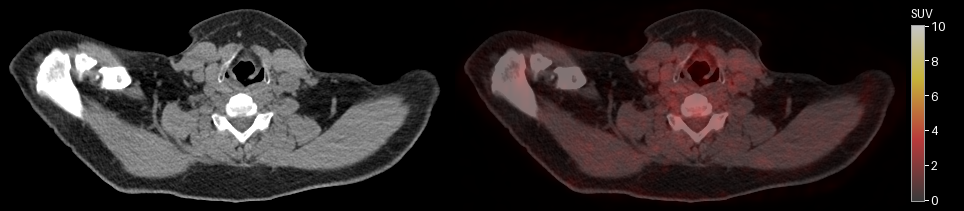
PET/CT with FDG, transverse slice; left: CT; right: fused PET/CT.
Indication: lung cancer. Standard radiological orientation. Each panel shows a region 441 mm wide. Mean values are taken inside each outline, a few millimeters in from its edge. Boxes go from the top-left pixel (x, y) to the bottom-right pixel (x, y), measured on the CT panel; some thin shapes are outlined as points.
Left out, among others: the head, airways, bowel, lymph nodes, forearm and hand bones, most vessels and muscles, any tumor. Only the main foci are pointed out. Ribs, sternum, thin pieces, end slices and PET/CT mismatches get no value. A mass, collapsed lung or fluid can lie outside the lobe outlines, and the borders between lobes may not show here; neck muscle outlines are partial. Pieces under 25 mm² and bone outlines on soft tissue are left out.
Level of the middle cervical spine.
On this slice:
- Left deep back muscles (part): (254, 136) to (274, 155); SUVmean 0.7
- Right deep back muscles (part): (203, 135) to (230, 157); SUVmean 0.9
- Right clavicle: (75, 54) to (131, 88); SUVmean 0.5
- Right scapula: (37, 50) to (86, 119); SUVmean 0.8
- Cervical vertebrae (parts of two levels): (229, 93) to (251, 109) and (226, 104) to (234, 115) and (248, 104) to (256, 114) and outline (263, 113) (271, 113) (267, 126) (262, 129) (257, 127) (244, 141) (235, 137) (227, 127) (219, 129) (212, 118) (212, 115) (222, 116) (237, 132) (242, 133)